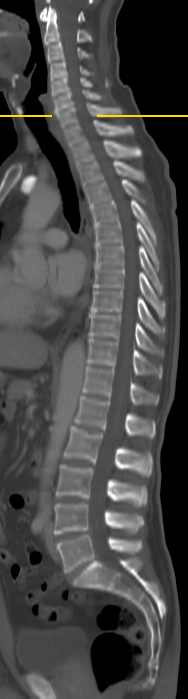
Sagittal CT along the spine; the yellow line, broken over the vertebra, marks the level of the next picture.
The slice is at C7.
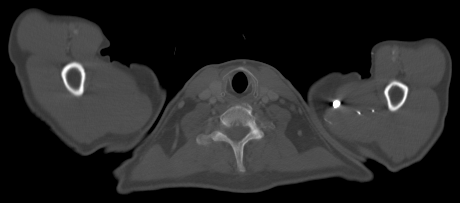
CT, axial slice, bone window.
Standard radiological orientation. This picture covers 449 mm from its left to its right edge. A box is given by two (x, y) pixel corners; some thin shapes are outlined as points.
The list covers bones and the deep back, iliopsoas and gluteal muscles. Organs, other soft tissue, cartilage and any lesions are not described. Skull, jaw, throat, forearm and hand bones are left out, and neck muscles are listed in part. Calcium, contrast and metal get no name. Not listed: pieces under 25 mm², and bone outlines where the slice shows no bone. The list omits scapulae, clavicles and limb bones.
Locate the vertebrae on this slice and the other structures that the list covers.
The C7 vertebra is at outline (235, 105) (245, 108) (250, 105) (257, 127) (262, 122) (273, 124) (273, 127) (259, 128) (262, 137) (245, 142) (242, 147) (244, 170) (237, 166) (231, 144) (214, 140) (225, 134) (231, 141) (238, 142) (251, 130) (247, 124) (226, 126) (220, 121) (220, 114). The part of T1 is at (197, 131)-(222, 144). The left deep back muscles (part) are at (246, 142)-(270, 167). The right deep back muscles (part) are at (205, 145)-(230, 167).